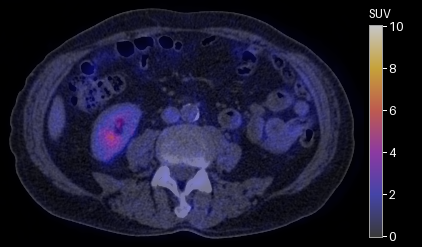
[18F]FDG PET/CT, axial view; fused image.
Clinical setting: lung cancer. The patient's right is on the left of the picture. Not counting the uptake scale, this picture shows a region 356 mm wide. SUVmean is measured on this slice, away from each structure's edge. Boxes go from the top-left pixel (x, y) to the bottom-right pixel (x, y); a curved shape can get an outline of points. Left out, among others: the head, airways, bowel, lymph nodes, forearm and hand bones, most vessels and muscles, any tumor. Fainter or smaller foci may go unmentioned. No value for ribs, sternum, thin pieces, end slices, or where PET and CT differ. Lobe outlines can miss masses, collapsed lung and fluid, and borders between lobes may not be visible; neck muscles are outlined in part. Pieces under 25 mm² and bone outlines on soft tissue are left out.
The slice passes through the abdomen.
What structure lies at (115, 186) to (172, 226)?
Right deep back muscles, SUVmean about 0.6.
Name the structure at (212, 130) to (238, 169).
Left psoas, SUVmean about 1.0.
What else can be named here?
Right psoas: (127, 130) to (155, 168); SUVmean about 1.0
Vertebrae (parts of two levels): outline (183, 150) (190, 155) (203, 156) (209, 161) (205, 171) (211, 191) (207, 192) (206, 184) (196, 177) (200, 166) (183, 161) (172, 163) (163, 157) (166, 153) (175, 155) and (152, 165) to (168, 186) and (158, 176) to (178, 195) and outline (195, 176) (202, 182) (203, 191) (195, 188) (183, 196) (189, 209) (181, 217) (176, 214) (175, 209) (181, 205) (181, 193) (186, 191) (187, 182); SUVmean about 1.2
Inferior vena cava: (161, 107) to (180, 123); SUVmean about 1.8
Right kidney: (90, 102) to (140, 158); SUVmean about 2.5
Liver: (49, 96) to (65, 138)
Left deep back muscles: (192, 187) to (246, 225); SUVmean about 0.7
Aorta: (181, 104) to (198, 121); SUVmean about 1.4
Increased uptake in or close to the right kidney lies at (106, 133) to (115, 143); peak SUV 5.2 in this picture.